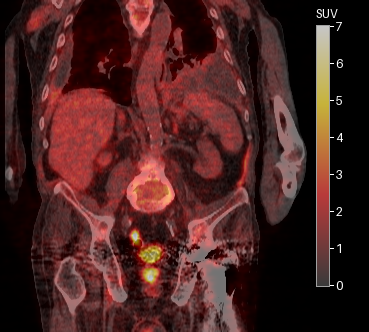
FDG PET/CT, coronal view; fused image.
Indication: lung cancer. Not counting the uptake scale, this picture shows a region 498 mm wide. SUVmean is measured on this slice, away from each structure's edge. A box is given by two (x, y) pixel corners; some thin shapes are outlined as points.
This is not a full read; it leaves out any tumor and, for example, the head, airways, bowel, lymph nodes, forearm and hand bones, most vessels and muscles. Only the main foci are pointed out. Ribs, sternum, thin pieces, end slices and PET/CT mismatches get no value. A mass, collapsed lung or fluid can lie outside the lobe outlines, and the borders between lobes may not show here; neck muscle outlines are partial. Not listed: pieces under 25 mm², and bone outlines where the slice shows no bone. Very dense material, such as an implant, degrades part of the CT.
The plane lies in the back part of the trunk.
Anatomy and uptake:
Left adrenal gland: (171, 118)-(178, 134)
Right adrenal gland: (116, 111)-(123, 130)
Left kidney: (193, 141)-(222, 177); SUVmean 1.5
Right kidney: (98, 152)-(111, 166)
Liver: (48, 92)-(114, 188); SUVmean 2.1
Left lower lobe: (171, 17)-(215, 59) and (170, 58)-(181, 78) and (184, 56)-(189, 61) and (173, 51)-(177, 53); SUVmean 0.4
Right lower lobe: (64, 24)-(130, 104); SUVmean 0.7
Left upper lobe: (164, 0)-(205, 22) and (206, 19)-(210, 25); SUVmean 0.4
Right upper lobe: (72, 0)-(122, 48); SUVmean 0.6
Spleen: (183, 92)-(242, 151); SUVmean 1.6
Stomach: (171, 107)-(187, 115)
Aorta: (136, 11)-(170, 151); SUVmean 1.5
Pulmonary artery: (176, 38)-(180, 46)
Left gluteus medius: (230, 204)-(248, 245); SUVmean 0.9
Right gluteus medius: (48, 197)-(75, 263); SUVmean 0.8
Left gluteus minimus: (214, 214)-(231, 245); SUVmean 0.8
Right gluteus minimus: (71, 208)-(90, 254); SUVmean 0.8
Left iliopsoas: outline (173, 165) (175, 165) (187, 190) (192, 193) (198, 203) (210, 203) (231, 191) (229, 202) (205, 217) (188, 217) (183, 204) (179, 200) (176, 184) (171, 175); SUVmean 1.0
Right iliopsoas: outline (122, 159) (129, 159) (132, 173) (114, 209) (105, 215) (87, 209) (80, 202) (82, 195) (94, 199) (98, 204) (106, 204) (108, 202) (105, 186) (112, 169); SUVmean 1.4
Left hip bone: outline (238, 188) (245, 189) (248, 202) (237, 205) (215, 223) (211, 234) (215, 247) (207, 253) (205, 265) (201, 265) (197, 270) (196, 278) (186, 303) (177, 305) (171, 299) (171, 294) (176, 288) (181, 263) (180, 257) (187, 247) (188, 238) (190, 237) (188, 223) (193, 219) (205, 218) (212, 212) (226, 206); SUVmean 1.2
Right ilium, acetabulum and ischium: outline (60, 180) (67, 182) (76, 200) (83, 204) (87, 210) (98, 216) (109, 216) (111, 218) (108, 239) (119, 268) (123, 292) (126, 293) (126, 299) (123, 301) (112, 299) (103, 274) (91, 262) (89, 248) (92, 233) (87, 219) (69, 200) (66, 200) (61, 192) (54, 194) (53, 188); SUVmean 1.2
Sacrum: (130, 197)-(166, 211); SUVmean 2.5
Left femur: (204, 257)-(230, 325) and (233, 255)-(237, 263); SUVmean 0.2
Right femur: (54, 259)-(84, 316); SUVmean 0.8
Left humerus: (274, 94)-(303, 166); SUVmean 0.7
Right humerus: (5, 167)-(11, 179)
Right scapula: (52, 0)-(62, 8)
Vertebrae (parts of five levels): (131, 0)-(152, 7) and (129, 8)-(152, 23) and (132, 23)-(146, 33) and (132, 159)-(167, 183) and (127, 182)-(173, 200); SUVmean 2.7
Right ribs: (75, 0)-(79, 5) and (63, 15)-(71, 27) and (56, 34)-(64, 48) and (49, 56)-(56, 70) and (41, 86)-(47, 100) and (39, 118)-(42, 130) and (43, 141)-(47, 147)
Left ribs: (210, 9)-(217, 20) and (216, 28)-(223, 38) and (224, 51)-(231, 65) and (237, 81)-(245, 95) and (245, 111)-(248, 121)
There is increased uptake outside the named organs at (131, 231)-(138, 243) (peak above SUV 7, the top of the scale). Uptake is also increased at (140, 248)-(159, 262) and (143, 268)-(156, 282) (highest among them: peak above SUV 7, the top of the scale).